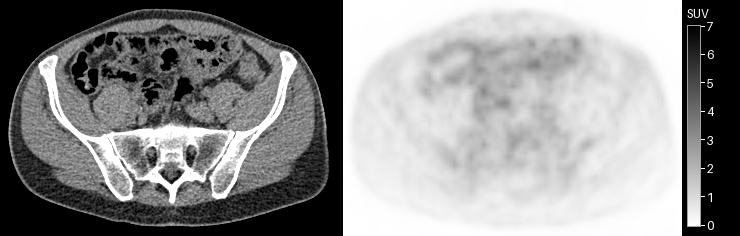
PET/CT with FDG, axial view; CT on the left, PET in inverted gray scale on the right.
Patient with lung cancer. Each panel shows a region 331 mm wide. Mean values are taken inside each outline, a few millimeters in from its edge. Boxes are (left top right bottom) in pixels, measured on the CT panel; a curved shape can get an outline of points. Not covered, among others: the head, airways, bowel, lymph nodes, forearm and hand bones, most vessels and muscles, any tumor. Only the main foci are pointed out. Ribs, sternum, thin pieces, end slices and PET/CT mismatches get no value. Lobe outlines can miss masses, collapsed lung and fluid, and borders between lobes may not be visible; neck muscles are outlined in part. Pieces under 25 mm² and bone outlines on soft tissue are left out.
The slice passes through the pelvis.
Right iliac artery at (132 93 138 102). Left iliac vein: (193 106 214 122). Right iliac vein: (130 103 140 115). Left paraspinal muscles, (179 184 208 205), mean SUV 0.8. The right paraspinal muscles are at (136 183 166 205), mean SUV 0.6. Left gluteus maximus, (238 167 288 191), mean SUV 0.7. The right gluteus maximus is at (52 170 106 195), mean SUV 0.7. Left gluteus medius (242 79 312 172): mean SUV 0.6. The right gluteus medius is at (21 90 98 177), mean SUV 0.6. Left gluteus minimus: (283 95 291 114). Right gluteus minimus at outline 38,78 43,81 49,108 55,118 55,123 45,114 38,94 38,87 36,86. Left iliopsoas muscle, (207 64 282 128), mean SUV 0.8. Right iliopsoas muscle, (58 78 132 134), mean SUV 0.9. Left iliac bone outline 281,52 289,52 295,59 282,109 252,141 225,197 215,197 210,176 226,154 236,132 257,126 275,103 283,77: mean SUV 1.3. Right iliac bone, outline 52,55 57,56 54,77 61,109 85,133 92,136 108,133 112,152 132,183 129,199 121,200 113,194 89,147 62,125 53,112 49,87 39,71 39,63, mean SUV 1.3. Sacrum, (109 124 232 202), mean SUV 1.6.